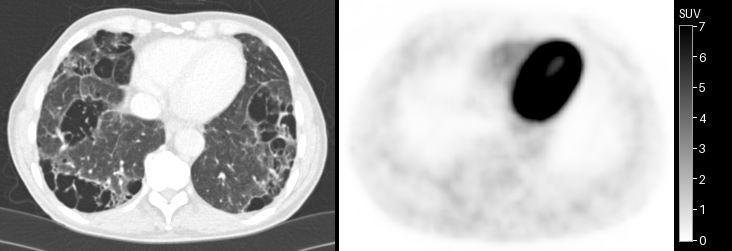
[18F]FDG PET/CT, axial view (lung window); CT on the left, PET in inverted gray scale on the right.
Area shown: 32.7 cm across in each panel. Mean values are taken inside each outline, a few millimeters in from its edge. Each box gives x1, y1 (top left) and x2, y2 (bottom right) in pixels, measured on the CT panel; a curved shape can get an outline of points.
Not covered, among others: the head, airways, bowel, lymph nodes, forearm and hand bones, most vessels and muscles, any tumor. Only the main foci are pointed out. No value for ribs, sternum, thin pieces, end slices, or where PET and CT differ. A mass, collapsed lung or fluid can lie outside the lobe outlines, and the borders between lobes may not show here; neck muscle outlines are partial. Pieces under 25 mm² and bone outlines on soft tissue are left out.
The slice passes through the chest.
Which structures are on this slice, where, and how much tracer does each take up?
Outlined structures:
Left lower lobe: x1=191 y1=80 x2=296 y2=213; SUVmean 0.5
Right lower lobe: x1=36 y1=75 x2=164 y2=209 and x1=64 y1=180 x2=81 y2=201; SUVmean 0.7
Right middle lobe: x1=48 y1=32 x2=133 y2=86
Left upper lobe: outline 237,33 250,33 260,38 280,61 287,79 269,79 264,73 262,75 267,80 245,86 239,92 245,83 245,75 249,84 253,81 249,80 244,46 234,37
Myocardium: outline 214,41 229,41 243,53 246,61 243,85 232,102 213,116 204,119 184,116 171,102 171,87 191,58; above SUV 7, the top of the scale
Right atrium: x1=139 y1=77 x2=156 y2=91
Left ventricle: x1=184 y1=47 x2=238 y2=106; above SUV 7, the top of the scale
Right ventricle: x1=140 y1=38 x2=215 y2=88; SUVmean 2.6
Aorta: x1=174 y1=129 x2=203 y2=156; SUVmean 1.3
Inferior vena cava: x1=130 y1=93 x2=159 y2=117; SUVmean 0.6
Left deep back muscles: x1=173 y1=207 x2=226 y2=228; SUVmean 1.0
Right deep back muscles: x1=116 y1=207 x2=163 y2=228; SUVmean 1.1
Vertebrae (parts of two levels): x1=147 y1=152 x2=188 y2=189 and x1=151 y1=190 x2=163 y2=199 and x1=173 y1=192 x2=186 y2=199 and outline 150,198 159,200 167,206 182,198 186,198 186,202 173,210 169,223 167,223 164,212 159,206 154,205
Right ribs: x1=60 y1=30 x2=86 y2=52 and x1=36 y1=86 x2=42 y2=106 and x1=28 y1=123 x2=35 y2=140 and x1=31 y1=163 x2=41 y2=186 and x1=125 y1=203 x2=135 y2=209 and x1=59 y1=206 x2=86 y2=222
Left ribs: x1=268 y1=41 x2=290 y2=72 and x1=296 y1=101 x2=303 y2=122 and x1=299 y1=135 x2=304 y2=156 and x1=287 y1=170 x2=298 y2=194 and x1=244 y1=209 x2=275 y2=223